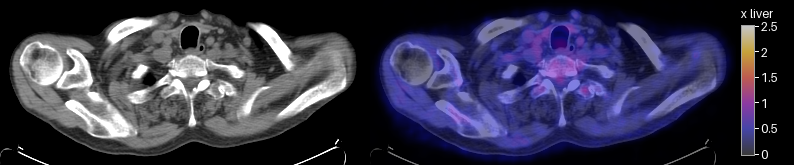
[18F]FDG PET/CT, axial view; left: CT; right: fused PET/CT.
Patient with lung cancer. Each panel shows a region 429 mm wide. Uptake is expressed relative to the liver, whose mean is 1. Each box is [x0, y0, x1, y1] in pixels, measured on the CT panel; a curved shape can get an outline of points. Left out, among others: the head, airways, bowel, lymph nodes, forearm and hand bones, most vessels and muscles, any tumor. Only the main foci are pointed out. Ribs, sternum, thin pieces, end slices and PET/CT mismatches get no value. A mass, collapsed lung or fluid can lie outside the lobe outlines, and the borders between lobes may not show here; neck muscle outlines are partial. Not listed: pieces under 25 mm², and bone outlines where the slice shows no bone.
The slice passes through the thoracic inlet.
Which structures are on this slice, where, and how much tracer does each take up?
The left thyroid lobe is at [189, 22, 209, 33]. Right thyroid lobe: [171, 23, 188, 39]. Left deep back muscles [197, 96, 219, 121]: mean uptake 0.3 times the liver's. Right deep back muscles, [160, 96, 186, 124], mean uptake 0.3 times the liver's. The left clavicle is at outline 261,26 266,26 279,38 296,58 298,67 306,63 311,63 314,67 300,71 288,70 259,30. The right clavicle is at [108, 20, 151, 43], mean uptake 0.1 times the liver's. Right humerus [21, 42, 62, 84]: mean uptake 0.1 times the liver's. Left scapula outline 327,81 341,83 329,94 304,107 281,114 307,90 and [246, 98, 254, 110]: mean uptake 0.3 times the liver's. The right scapula is at [65, 91, 133, 136] and [57, 49, 91, 88], mean uptake 0.4 times the liver's. Vertebrae (parts of two levels), [172, 56, 206, 76] and [161, 79, 183, 98] and [199, 80, 208, 84] and [180, 84, 207, 97] and [207, 84, 223, 98] and [189, 109, 194, 126], mean uptake 0.8 times the liver's. Right ribs at [133, 66, 147, 78] and [155, 75, 170, 86] and [130, 90, 148, 103]. The left ribs are at [215, 65, 242, 77] and [221, 84, 233, 94].